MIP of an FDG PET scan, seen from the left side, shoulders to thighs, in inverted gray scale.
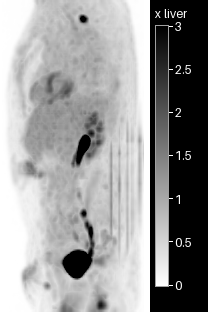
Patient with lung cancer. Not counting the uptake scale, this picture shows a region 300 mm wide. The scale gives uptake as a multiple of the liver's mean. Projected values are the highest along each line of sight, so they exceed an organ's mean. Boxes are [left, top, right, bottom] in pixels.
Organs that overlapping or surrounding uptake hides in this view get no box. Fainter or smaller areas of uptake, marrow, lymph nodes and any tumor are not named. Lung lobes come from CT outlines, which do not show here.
The heart is at [26, 64, 82, 112], peak uptake 2.1 times the liver's mean. Liver [19, 91, 109, 185]: projected value about 1.1 x the liver's mean. Urinary bladder, [59, 241, 94, 280], peak above 3 times the liver's mean, the top of the scale. The kidney region is at [72, 101, 108, 175], peak above 3 times the liver's mean, the top of the scale.
Focal uptake at the level of the chest, at [78, 14, 88, 22]: peak above 3 times the liver's mean, the top of the scale. There is a focus of increased uptake at the level of the region below the hip bones (peak uptake 2.8 times the liver's mean), at [97, 299, 105, 310].
There is also increased uptake at [84, 221, 94, 245] and [80, 209, 86, 217] on this projection (brightest of these: peak above 3 times the liver's mean, the top of the scale).